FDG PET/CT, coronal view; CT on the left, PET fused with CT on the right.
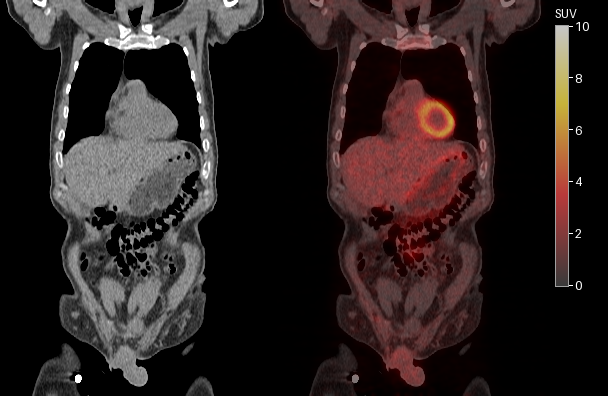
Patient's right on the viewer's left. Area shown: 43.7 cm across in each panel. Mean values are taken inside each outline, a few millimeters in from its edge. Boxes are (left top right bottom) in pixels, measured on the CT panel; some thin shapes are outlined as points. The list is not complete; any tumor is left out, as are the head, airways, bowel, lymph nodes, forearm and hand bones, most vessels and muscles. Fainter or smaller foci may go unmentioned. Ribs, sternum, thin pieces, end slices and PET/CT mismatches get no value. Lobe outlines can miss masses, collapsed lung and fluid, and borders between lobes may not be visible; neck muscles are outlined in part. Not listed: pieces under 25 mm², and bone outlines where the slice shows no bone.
The plane lies in the front part of the trunk.
The gallbladder is at (78 201 89 211). Liver, (63 135 183 207), SUVmean 2.0. The left lower lobe is at (194 139 199 145). The right middle lobe is at (64 96 109 151), SUVmean 0.3, well below the liver. The left upper lobe is at (125 43 199 140), SUVmean 0.4, well below the liver. The right upper lobe is at (70 43 122 102), SUVmean 0.4, well below the liver. The stomach is at (109 148 195 215), SUVmean 1.9, similar to the liver. Myocardium, outline 151,101 161,101 174,111 179,122 174,132 167,136 154,136 144,127 142,116 145,107, SUVmean 5.2, well above the liver. Right atrium at (105 99 111 117). The left ventricle is at (150 107 174 132), SUVmean 2.8, above the liver. Right ventricle, (114 86 153 140), SUVmean 2.0, similar to the liver. Pulmonary artery: (126 79 144 89). Left clavicle at (142 24 150 35). The right clavicle is at (119 26 130 38). Left humerus at (223 0 237 7). Right humerus: (32 0 45 7). The sternum is at (120 34 152 48). The right ribs are at (82 43 88 48) and (74 62 77 70) and (65 84 69 93) and (64 107 67 117) and (58 129 64 140) and (55 152 61 166). The left ribs are at (166 39 168 44) and (183 47 187 55) and (191 71 194 80) and (196 92 200 102) and (200 116 203 128) and (203 139 207 149) and (203 161 208 175).